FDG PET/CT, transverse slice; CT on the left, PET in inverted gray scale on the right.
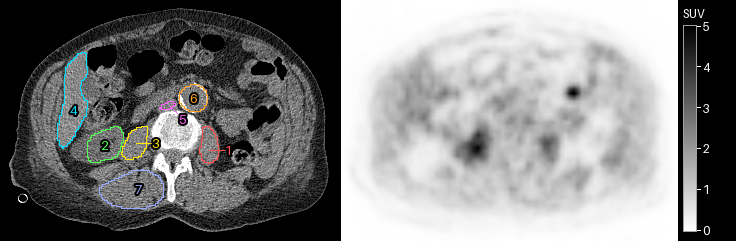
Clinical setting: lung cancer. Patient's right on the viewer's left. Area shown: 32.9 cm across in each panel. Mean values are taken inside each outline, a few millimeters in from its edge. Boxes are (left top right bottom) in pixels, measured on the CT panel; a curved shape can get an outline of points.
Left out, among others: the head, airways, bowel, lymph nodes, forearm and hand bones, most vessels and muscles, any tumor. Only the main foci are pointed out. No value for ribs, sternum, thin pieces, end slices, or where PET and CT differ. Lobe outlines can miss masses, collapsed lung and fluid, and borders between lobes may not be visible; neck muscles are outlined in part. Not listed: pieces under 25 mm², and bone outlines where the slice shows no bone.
The slice passes through the abdomen.
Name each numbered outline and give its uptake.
1: left psoas muscle, mean SUV 2.6
2: right kidney, mean SUV 1.1, below the liver
3: right psoas muscle
4: liver, mean SUV 1.8
5: IVC
6: aorta, mean SUV 1.2, below the liver
7: right paraspinal muscles, mean SUV 1.0
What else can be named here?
Gallbladder: (81 80 98 100); mean SUV 1.8, similar to the liver
Left paraspinal muscles: (179 172 240 211); mean SUV 1.0
Vertebrae (parts of two levels): (151 110 201 149) and (153 154 163 169) and (182 157 192 173) and outline 162,161 167,164 169,174 173,177 179,164 183,163 186,167 184,171 173,177 175,196 172,200 168,200 167,197 167,175 158,168
A focus of increased uptake lies over the right psoas muscle, at (130 143 140 153); SUV up to 4.9 here.
There is also increased uptake at (228 89 236 95) (peak above the display maximum of SUV 5), outside the named organs.